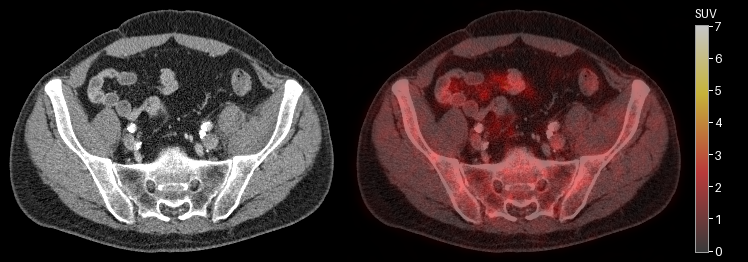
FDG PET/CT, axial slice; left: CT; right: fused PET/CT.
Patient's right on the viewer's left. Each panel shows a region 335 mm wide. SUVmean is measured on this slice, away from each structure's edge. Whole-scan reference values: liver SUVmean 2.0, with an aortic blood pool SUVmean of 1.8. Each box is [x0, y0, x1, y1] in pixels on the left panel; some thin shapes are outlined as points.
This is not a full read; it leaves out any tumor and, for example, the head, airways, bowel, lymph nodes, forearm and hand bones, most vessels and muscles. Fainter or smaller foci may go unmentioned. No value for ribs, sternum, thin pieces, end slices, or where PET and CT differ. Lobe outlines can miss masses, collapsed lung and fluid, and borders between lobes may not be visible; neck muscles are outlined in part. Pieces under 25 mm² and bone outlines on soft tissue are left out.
The slice passes through the pelvis.
The left iliac artery is at [202, 122, 213, 130]. Right iliac artery: [126, 123, 135, 131]. Left iliac vein: [203, 134, 218, 148]. Right iliac vein: [123, 134, 135, 148]. Left deep back muscles [180, 219, 207, 231]: SUVmean 1.0. The right deep back muscles are at [139, 217, 168, 233], SUVmean 1.1. Left gluteus maximus, outline 283,185 292,185 292,188 273,207 238,224 229,224 251,200, SUVmean 0.6. Right gluteus maximus, outline 51,186 95,206 115,225 100,224 75,211 59,199, SUVmean 0.6. Left gluteus medius, outline 305,109 313,112 318,123 318,145 312,159 296,173 271,182 252,196 245,196 254,174 293,141, SUVmean 0.9. The right gluteus medius is at outline 34,111 41,112 54,145 95,183 98,198 85,198 51,181 32,161 26,142 26,125, SUVmean 0.8. The right gluteus minimus is at outline 45,98 50,102 54,122 70,153 63,150 52,137 43,105. The left iliopsoas is at [217, 88, 284, 153], SUVmean 1.0. Right iliopsoas, [68, 95, 119, 154], SUVmean 0.9. Left ilium, outline 286,80 293,80 301,86 287,133 253,169 236,207 225,218 214,219 217,199 231,173 229,160 236,155 253,154 268,142 282,108, SUVmean 1.5. The right ilium is at outline 55,78 61,82 76,137 92,154 108,158 113,165 111,171 116,185 131,206 131,222 120,221 109,211 85,162 63,139 54,106 45,90 46,83, SUVmean 1.6. Sacrum, [112, 149, 230, 221], SUVmean 1.6.